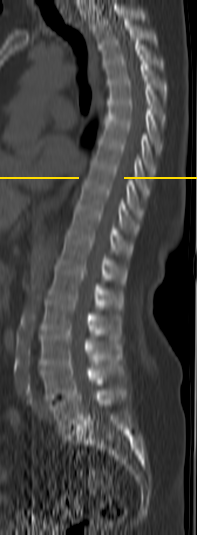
Sagittal CT along the spine; the yellow line, broken over the vertebra, marks the level of the next picture.
The slice is at T9.
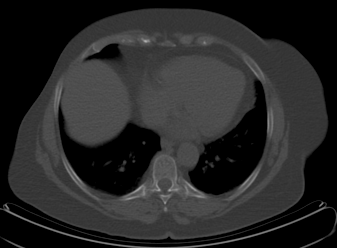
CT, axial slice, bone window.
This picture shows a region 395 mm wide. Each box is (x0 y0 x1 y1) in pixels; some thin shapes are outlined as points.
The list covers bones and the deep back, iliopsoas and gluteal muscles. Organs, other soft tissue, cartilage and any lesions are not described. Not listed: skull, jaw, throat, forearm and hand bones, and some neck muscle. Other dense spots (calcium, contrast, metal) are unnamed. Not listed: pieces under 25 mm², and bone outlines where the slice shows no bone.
Part of T8 at (160 194 170 202). T9 vertebra: (144 155 185 196). The left 6th rib is at (246 59 264 82). The left 7th rib is at (267 110 272 138). The left 8th rib is at outline 257,168 259,168 258,172 251,183 233,199 226,200 237,191. The left 9th rib is at (179 177 205 197). The right 6th rib is at (82 45 96 57). Right 7th rib at (54 83 61 114). Right 8th rib: outline 63,158 86,189 98,200 87,194 74,181 66,169. Right 9th rib: (122 180 150 200). The left deep back muscles are at (170 197 210 214). The right deep back muscles are at (120 197 160 216).